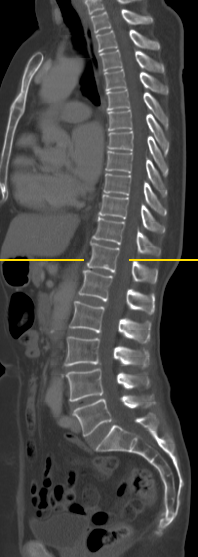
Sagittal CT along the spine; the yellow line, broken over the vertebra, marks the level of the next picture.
The line runs through the body of T12.
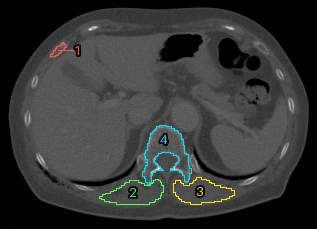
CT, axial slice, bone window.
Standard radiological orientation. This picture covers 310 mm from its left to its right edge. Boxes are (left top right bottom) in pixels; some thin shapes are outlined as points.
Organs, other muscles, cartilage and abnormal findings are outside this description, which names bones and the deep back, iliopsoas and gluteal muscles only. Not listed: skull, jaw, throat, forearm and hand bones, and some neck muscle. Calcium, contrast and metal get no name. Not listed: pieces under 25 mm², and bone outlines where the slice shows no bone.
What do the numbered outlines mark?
1: right 7th rib
2: right deep back muscles
3: left deep back muscles
4: T12 vertebra
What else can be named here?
Left 7th rib: (255 42 268 53)
Left 8th rib: (276 68 283 78)
Left 9th rib: (289 97 294 112)
Left 10th rib: (279 142 288 158)
Left 11th rib: (241 176 257 184)
Left 12th rib: (190 156 200 172)
Right 8th rib: (32 76 37 85)
Right 9th rib: (24 110 29 124)
Right 10th rib: (36 153 46 167)
Right 11th rib: (75 183 91 190)
Right 12th rib: (138 157 142 168)